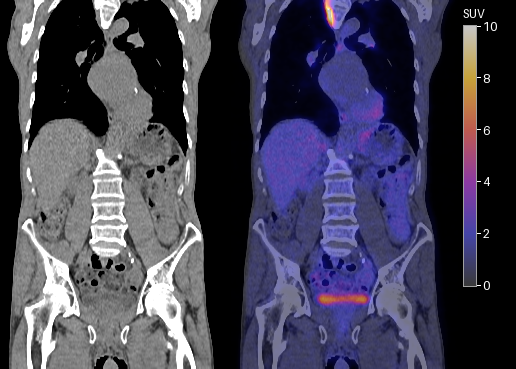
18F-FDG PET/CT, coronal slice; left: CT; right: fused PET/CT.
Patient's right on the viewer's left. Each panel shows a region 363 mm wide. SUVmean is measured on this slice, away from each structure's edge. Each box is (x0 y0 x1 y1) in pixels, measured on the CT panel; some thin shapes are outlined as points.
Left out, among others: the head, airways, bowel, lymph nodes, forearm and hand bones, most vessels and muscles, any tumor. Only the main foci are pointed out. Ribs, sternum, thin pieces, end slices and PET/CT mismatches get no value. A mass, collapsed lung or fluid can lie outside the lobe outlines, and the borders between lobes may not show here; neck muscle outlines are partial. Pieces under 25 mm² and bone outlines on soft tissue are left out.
The plane lies in the middle of the trunk.
[{"structure": "left adrenal gland", "location": "(127 150 133 153)"}, {"structure": "urinary bladder", "location": "(82 292 133 306)", "uptake": "peak SUV 7.3 in this picture"}, {"structure": "liver", "location": "(30 120 88 209)", "uptake": "SUVmean 2.2"}, {"structure": "left lower lobe", "location": "outline 173,21 180,41 182,67 181,111 186,137 184,153 181,142 166,124 150,121 154,113 151,110 152,97 141,85 137,71 132,65 132,60 126,53 126,51 130,51 131,57 140,67 145,66 151,58 164,54 170,46 and (120 32 131 40) and (120 7 123 12)", "uptake": "SUVmean 0.4"}, {"structure": "right lower lobe", "location": "(29 62 106 143) and (95 30 102 42)", "uptake": "SUVmean 0.4"}, {"structure": "right middle lobe", "location": "(38 45 76 68)", "uptake": "SUVmean 0.3"}, {"structure": "left upper lobe", "location": "(120 0 172 66)", "uptake": "SUVmean 0.4"}, {"structure": "right upper lobe", "location": "(40 0 97 50)", "uptake": "SUVmean 0.4"}, {"structure": "pancreas", "location": "(141 155 158 164)"}, {"structure": "stomach", "location": "(125 124 169 158)", "uptake": "SUVmean 1.9"}, {"structure": "myocardium", "location": "(120 90 151 119)", "uptake": "SUVmean 2.7"}, {"structure": "left atrium", "location": "(88 56 134 106)", "uptake": "SUVmean 1.4"}, {"structure": "left ventricle", "location": "(124 94 142 113)", "uptake": "SUVmean 1.8"}, {"structure": "aorta", "location": "(106 120 121 153) and (113 19 128 36)", "uptake": "SUVmean 1.6"}, {"structure": "left iliac vein", "location": "outline 122,249 130,249 131,254 138,258 140,262 139,269 135,269 134,260 130,254 125,257 121,256 120,253"}, {"structure": "right iliac vein", "location": "(80 251 84 259)"}, {"structure": "pulmonary artery", "location": "(129 34 143 46)", "uptake": "SUVmean 1.7"}, {"structure": "left gluteus medius", "location": "(188 244 200 295)", "uptake": "SUVmean 0.6"}, {"structure": "right gluteus medius", "location": "(12 240 33 304)", "uptake": "SUVmean 0.8"}, {"structure": "left gluteus minimus", "location": "(174 251 188 297)", "uptake": "SUVmean 0.7"}, {"structure": "right gluteus minimus", "location": "(26 251 46 299)", "uptake": "SUVmean 0.8"}, {"structure": "left iliopsoas", "location": "outline 125,180 129,180 138,191 145,206 145,211 149,215 153,237 157,243 164,247 169,247 180,240 172,252 151,265 146,263 137,250 128,228 128,219 125,213", "uptake": "SUVmean 0.8"}, {"structure": "right iliopsoas", "location": "outline 85,178 90,184 89,201 91,208 86,235 83,241 74,249 70,259 65,261 60,257 54,256 45,248 38,239 38,232 46,242 58,242 64,237 67,215 73,205 78,185", "uptake": "SUVmean 1.0"}, {"structure": "left ilium and acetabulum", "location": "outline 189,221 198,230 199,239 195,239 188,244 177,258 170,275 171,291 157,289 145,300 145,304 143,302 142,312 136,314 142,288 148,276 148,268 170,255 179,246 184,237 185,225", "uptake": "SUVmean 0.9"}, {"structure": "left inferior pubic (ischiopubic) ramus", "location": "(120 326 128 344)"}, {"structure": "right ilium and acetabulum", "location": "outline 29,217 32,221 37,241 51,255 64,262 68,268 70,286 78,307 78,316 67,314 66,311 71,302 61,293 58,291 45,291 44,289 47,278 46,262 30,234 23,228 24,221", "uptake": "SUVmean 1.0"}, {"structure": "right inferior pubic (ischiopubic) ramus", "location": "(87 326 95 344)"}, {"structure": "sacrum", "location": "(92 245 119 256)", "uptake": "SUVmean 1.5"}, {"structure": "left femur", "location": "outline 156,287 166,288 178,302 181,332 191,352 195,368 177,368 176,341 169,336 164,320 158,314 148,314 146,310 146,294 and (168 343 170 347)", "uptake": "SUVmean 0.6"}, {"structure": "right femur", "location": "(24 288 69 368)", "uptake": "SUVmean 0.6"}, {"structure": "left scapula", "location": "(176 0 200 21)", "uptake": "SUVmean 0.9"}, {"structure": "right scapula", "location": "outline 34,0 44,1 37,6 31,33 22,46 21,36 24,22 28,22 32,18", "uptake": "SUVmean 0.9"}, {"structure": "vertebrae (parts of 8 levels)", "location": "(99 0 119 8) and (99 6 117 23) and (101 24 107 27) and (97 148 100 151) and (93 152 119 173) and (118 154 121 156) and (91 178 123 198) and (92 202 124 222) and (89 225 126 244)", "uptake": "SUVmean 1.7"}, {"structure": "right ribs", "location": "(49 0 58 10) and (38 26 43 36) and (34 51 37 61) and (32 71 36 81) and (30 92 34 108) and (26 120 30 130) and (24 139 26 149) and (26 167 30 179)"}, {"structure": "left ribs", "location": "(169 7 176 18) and (178 30 183 42) and (183 58 186 70) and (182 81 186 93) and (182 105 187 121) and (187 133 190 147) and (185 159 188 179) and (178 184 182 192)"}]
There is a focus of increased uptake in the right lung field, in or next to the right upper lobe (peak above SUV 10, the top of the scale), at (91 0 103 27).